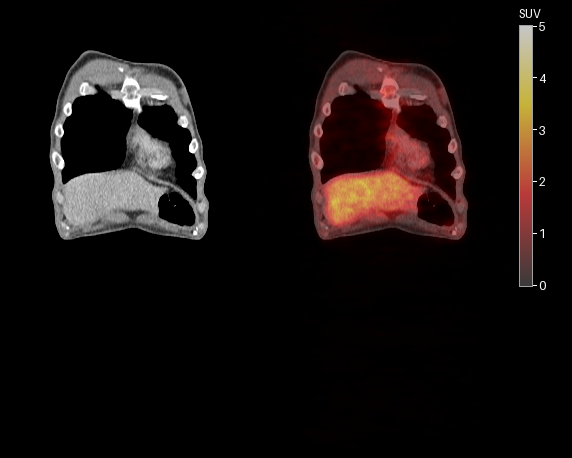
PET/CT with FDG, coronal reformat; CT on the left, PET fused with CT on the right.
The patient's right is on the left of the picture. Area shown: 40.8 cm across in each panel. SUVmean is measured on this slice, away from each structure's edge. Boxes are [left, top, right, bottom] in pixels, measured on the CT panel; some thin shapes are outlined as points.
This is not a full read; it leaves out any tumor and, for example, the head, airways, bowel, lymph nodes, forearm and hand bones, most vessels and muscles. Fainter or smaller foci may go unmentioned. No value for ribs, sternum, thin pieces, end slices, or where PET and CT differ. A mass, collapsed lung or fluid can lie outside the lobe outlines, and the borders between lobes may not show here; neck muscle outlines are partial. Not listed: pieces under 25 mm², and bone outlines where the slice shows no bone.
The plane lies in the front part of the trunk.
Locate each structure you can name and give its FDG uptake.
[{"structure": "liver", "location": "[64, 173, 164, 222]", "uptake": "SUVmean about 2.6"}, {"structure": "right lower lobe", "location": "[62, 175, 71, 181]"}, {"structure": "right middle lobe", "location": "[61, 107, 130, 175]", "uptake": "SUVmean about 0.3"}, {"structure": "left upper lobe", "location": "outline 161,107 170,109 175,118 173,123 178,128 189,133 189,142 186,149 195,163 189,173 194,180 195,196 183,189 177,181 176,160 172,157 169,143 153,136 139,125 139,118 143,114 146,114 151,109 160,109", "uptake": "SUVmean about 0.3"}, {"structure": "right upper lobe", "location": "[73, 96, 124, 112]", "uptake": "SUVmean about 0.3"}, {"structure": "myocardium", "location": "[162, 150, 170, 160]"}, {"structure": "right ventricle", "location": "[135, 131, 162, 166]", "uptake": "SUVmean about 1.3"}, {"structure": "sternum", "location": "[121, 77, 139, 108]"}, {"structure": "right ribs", "location": "[80, 83, 87, 95] and [64, 105, 71, 115] and [56, 126, 63, 136] and [53, 154, 63, 168]"}, {"structure": "left ribs", "location": "[181, 116, 186, 127] and [188, 141, 196, 153] and [196, 167, 202, 177]"}]